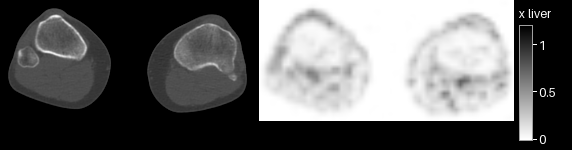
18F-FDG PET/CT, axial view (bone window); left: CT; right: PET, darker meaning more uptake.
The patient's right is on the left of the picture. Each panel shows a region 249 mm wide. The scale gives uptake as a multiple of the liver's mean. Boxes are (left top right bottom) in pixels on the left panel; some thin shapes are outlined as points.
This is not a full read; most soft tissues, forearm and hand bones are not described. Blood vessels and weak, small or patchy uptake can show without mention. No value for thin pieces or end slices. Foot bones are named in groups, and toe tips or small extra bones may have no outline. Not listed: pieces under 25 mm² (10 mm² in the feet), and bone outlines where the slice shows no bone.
At or near the knees.
On this slice:
- Left fibula: (226 69 236 80)
- Right fibula: (18 47 39 67); about 0.2 x liver
- Left tibia: (174 22 236 74); about 0.1 x liver
- Right tibia: (33 14 87 60); about 0.1 x liver